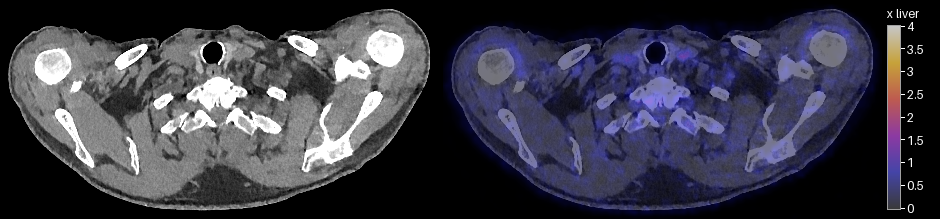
18F-FDG PET/CT, transverse slice; CT on the left, PET fused with CT on the right.
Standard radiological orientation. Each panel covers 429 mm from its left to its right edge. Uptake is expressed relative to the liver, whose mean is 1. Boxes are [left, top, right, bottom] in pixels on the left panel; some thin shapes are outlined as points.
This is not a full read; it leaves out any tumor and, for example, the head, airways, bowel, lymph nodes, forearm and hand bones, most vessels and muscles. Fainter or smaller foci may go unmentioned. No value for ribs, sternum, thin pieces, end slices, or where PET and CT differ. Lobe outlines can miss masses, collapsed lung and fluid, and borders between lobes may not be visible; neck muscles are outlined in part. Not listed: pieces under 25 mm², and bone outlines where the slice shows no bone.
The slice passes through the thoracic inlet.
Structures:
- Left thyroid lobe: [222, 42, 235, 62]
- Right thyroid lobe: [190, 43, 203, 73]
- Left deep back muscles: [223, 127, 253, 159]; mean uptake 0.3 times the liver's
- Right deep back muscles: [181, 129, 213, 162]; mean uptake 0.3 times the liver's
- Left clavicle: [282, 32, 315, 53]; mean uptake 0.3 times the liver's
- Right clavicle: [118, 40, 152, 65]; mean uptake 0.3 times the liver's
- Left humerus: [364, 26, 407, 68]; mean uptake 0.1 times the liver's
- Right humerus: [32, 45, 72, 87]; mean uptake 0.1 times the liver's
- Left scapula: outline 365,92 378,92 379,102 350,132 346,143 349,151 344,151 341,159 324,168 305,170 308,155 323,148 330,134 325,117 334,101 336,107 329,123 333,131 338,131 353,122 and [334, 48, 373, 85]; mean uptake 0.4 times the liver's
- Right scapula: [66, 66, 104, 97] and outline 59,109 74,115 78,134 94,158 98,171 90,170 79,159 78,144 56,116 and [125, 144, 137, 171]; mean uptake 0.3 times the liver's
- Vertebrae (parts of three levels): [204, 78, 231, 85] and [200, 84, 236, 108] and [227, 109, 256, 134] and [181, 110, 213, 132]; mean uptake 0.7 times the liver's
- Right ribs: [154, 95, 174, 108] and outline 191,111 194,111 194,114 185,119 183,124 173,131 158,133 160,126
- Left ribs: [267, 87, 285, 100] and [244, 109, 279, 132]